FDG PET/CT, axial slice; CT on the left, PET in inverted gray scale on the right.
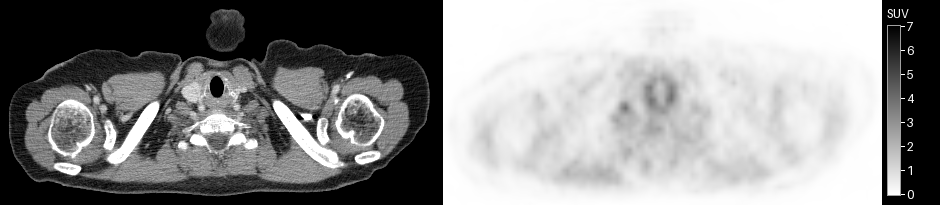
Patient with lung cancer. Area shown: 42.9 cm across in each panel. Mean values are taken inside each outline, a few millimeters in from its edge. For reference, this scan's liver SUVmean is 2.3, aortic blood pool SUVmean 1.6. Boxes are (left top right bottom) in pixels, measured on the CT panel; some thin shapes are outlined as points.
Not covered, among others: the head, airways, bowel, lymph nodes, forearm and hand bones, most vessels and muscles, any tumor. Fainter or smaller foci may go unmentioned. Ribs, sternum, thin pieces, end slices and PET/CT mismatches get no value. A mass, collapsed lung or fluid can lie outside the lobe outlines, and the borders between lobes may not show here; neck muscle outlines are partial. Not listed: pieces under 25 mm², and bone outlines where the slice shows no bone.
Lower neck and top of the chest.
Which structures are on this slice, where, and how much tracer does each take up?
The left thyroid lobe is at (233 89 239 101). The right thyroid lobe is at (191 82 200 101). Left deep back muscles, (225 150 253 173), SUVmean about 1.2. Right deep back muscles, (184 150 212 173), SUVmean about 1.5. The left clavicle is at outline 275,101 283,104 319,145 334,150 342,163 333,167 312,157 275,110, SUVmean about 0.6. Right clavicle, outline 153,102 158,103 157,110 130,152 116,164 106,161 106,154 123,142, SUVmean about 0.7. Left humerus (335 94 383 147): SUVmean about 0.5. Right humerus (48 100 94 156): SUVmean about 0.5. Left scapula (316 119 329 147) and (355 150 379 164): SUVmean about 0.7. Right scapula (102 123 117 152) and (55 162 80 174): SUVmean about 0.9. The vertebrae (parts of two levels) are at (184 114 247 132) and (190 134 206 144) and (228 134 256 149) and (179 140 189 149), SUVmean about 2.0.
There is a focus of increased uptake in the lower neck, near the midline, next to the left thyroid lobe (peak SUV 3.9 in this picture), at (224 86 230 102). A focus of increased uptake lies in the lower neck, near the midline, next to the right thyroid lobe, at (203 85 212 106); peak SUV 3.7 in this picture.